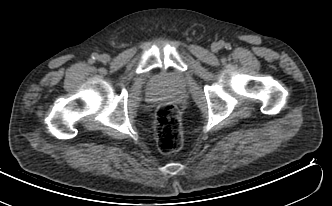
Transverse CT slice, soft-tissue window.
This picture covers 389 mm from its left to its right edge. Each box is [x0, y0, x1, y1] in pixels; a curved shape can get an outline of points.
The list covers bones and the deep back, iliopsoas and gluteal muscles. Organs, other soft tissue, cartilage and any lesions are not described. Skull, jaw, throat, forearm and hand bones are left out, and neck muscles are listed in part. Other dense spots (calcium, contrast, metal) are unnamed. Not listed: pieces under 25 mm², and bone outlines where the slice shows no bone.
Pelvic level.
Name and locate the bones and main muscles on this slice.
On this slice:
- Left hip bone around the acetabulum: [204, 85, 236, 131]
- Left pubic bone: [164, 44, 186, 70]
- Right hip bone around the acetabulum: [96, 89, 134, 137]
- Right pubic bone: [136, 45, 160, 73]
- Sacrum: [160, 163, 183, 174]
- Left femur: [217, 71, 286, 114]
- Right femur: [46, 79, 114, 138]
- Left gluteus maximus: [194, 112, 300, 176]
- Right gluteus maximus: [37, 140, 155, 185]
- Left iliopsoas: [231, 48, 260, 71]
- Right iliopsoas: [65, 62, 93, 86]